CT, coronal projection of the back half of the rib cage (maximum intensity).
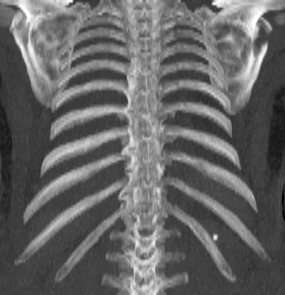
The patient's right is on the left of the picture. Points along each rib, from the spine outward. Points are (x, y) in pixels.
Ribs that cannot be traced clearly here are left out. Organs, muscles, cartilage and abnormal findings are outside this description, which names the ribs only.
Right 3rd rib: (93, 20)
Right 4th rib: (114, 34) (93, 34) (73, 41)
Right 5th rib: (115, 48) (94, 49) (73, 56)
Right 6th rib: (115, 65) (93, 65) (72, 72)
Right 7th rib: (114, 84) (93, 86) (72, 93)
Right 8th rib: (114, 108) (93, 112) (73, 118)
Right 9th rib: (115, 133) (94, 141) (74, 148)
Right 10th rib: (115, 157) (94, 167) (74, 177)
Right 11th rib: (115, 186) (94, 199) (73, 213)
Right 12th rib: (114, 216) (93, 237) (72, 259)
Left 3rd rib: (214, 40)
Left 4th rib: (173, 35) (193, 35) (215, 51)
Left 5th rib: (173, 49) (194, 49) (215, 62)
Left 6th rib: (173, 66) (194, 65) (214, 74)
Left 7th rib: (172, 84) (193, 84) (213, 92)
Left 8th rib: (172, 107) (193, 108) (214, 115)
Left 9th rib: (173, 132) (194, 135) (215, 144)
Left 10th rib: (174, 154) (194, 162) (215, 173)
Left 11th rib: (174, 181) (194, 194) (215, 207)
Left 12th rib: (173, 210) (193, 225) (214, 250)